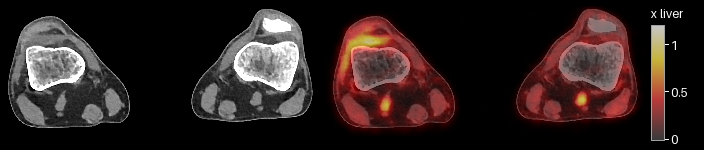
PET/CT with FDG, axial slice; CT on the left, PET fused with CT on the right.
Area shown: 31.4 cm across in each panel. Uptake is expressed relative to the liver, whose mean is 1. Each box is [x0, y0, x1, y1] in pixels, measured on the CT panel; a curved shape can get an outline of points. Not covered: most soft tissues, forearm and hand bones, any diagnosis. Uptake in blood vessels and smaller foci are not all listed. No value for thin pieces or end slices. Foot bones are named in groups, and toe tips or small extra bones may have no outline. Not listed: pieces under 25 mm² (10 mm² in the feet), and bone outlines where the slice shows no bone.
Knee region.
The left femur is at [233, 40, 299, 90], mean uptake 0.1 times the liver's. Right femur, [25, 45, 86, 90], mean uptake 0.1 times the liver's. Left patella [263, 14, 291, 32]: mean uptake 0.1 times the liver's.